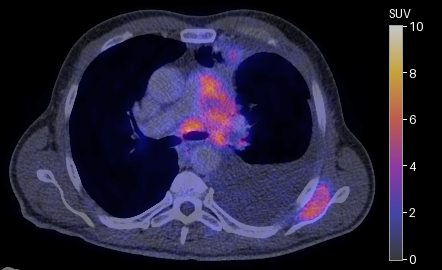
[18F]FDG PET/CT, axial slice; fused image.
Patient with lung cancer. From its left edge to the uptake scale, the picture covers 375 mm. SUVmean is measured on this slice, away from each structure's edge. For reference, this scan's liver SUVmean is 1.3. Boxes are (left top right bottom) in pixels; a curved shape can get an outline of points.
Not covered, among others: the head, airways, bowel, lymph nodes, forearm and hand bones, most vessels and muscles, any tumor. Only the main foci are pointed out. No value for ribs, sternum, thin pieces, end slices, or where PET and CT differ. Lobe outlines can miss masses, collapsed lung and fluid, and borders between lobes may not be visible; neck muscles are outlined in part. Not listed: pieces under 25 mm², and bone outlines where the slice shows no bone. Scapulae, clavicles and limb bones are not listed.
The slice passes through the chest.
Left lower lobe at (235 136 256 161). The right lower lobe is at (98 150 178 217), SUVmean 0.5, well below the liver. The left upper lobe is at (232 53 310 163) and (199 47 224 66), SUVmean 0.5, well below the liver. Right upper lobe, (69 36 184 201), SUVmean 0.4, well below the liver. Aorta, (148 67 182 101) and (191 145 221 174), SUVmean 1.2, similar to the liver. Pulmonary artery outline 192,73 199,73 202,78 202,106 216,116 222,126 214,126 198,115 186,114 158,134 146,132 151,119 182,98 186,81: SUVmean 1.4, similar to the liver. Left deep back muscles (189 224 224 246): SUVmean 0.8. Right deep back muscles, (148 222 179 241), SUVmean 0.8. Sternum at (181 29 215 43). Vertebrae (parts of two levels) at (170 173 205 192) and outline 183,198 199,201 200,209 219,221 220,229 213,229 197,219 186,222 170,219 152,226 150,223 155,216 168,212 173,201 and (181 227 186 242). Right ribs: (102 34 125 50) and (65 85 76 117) and (68 159 81 190) and outline 169,194 170,204 154,214 145,227 114,227 102,220 133,218. Left ribs at (312 85 324 132) and (297 179 316 206) and outline 207,196 211,196 219,208 240,224 273,227 276,231 265,237 252,237 226,230 215,213 204,205.
Increased uptake in the chest, left of the midline, next to the pulmonary artery and the left upper lobe covers (176 72 240 147) (peak SUV 7.0 in this picture). There is a focus of increased uptake in the chest, left of the midline, next to a left rib (peak SUV 5.8 in this picture), at (298 181 331 220). Focal uptake in the chest, left of the midline, next to the left lower lobe and the left upper lobe, at (233 133 248 146): peak SUV 3.9 in this picture. A focus of increased uptake lies in the chest, left of the midline, next to the left upper lobe, at (228 49 237 61); peak SUV 3.4 in this picture.